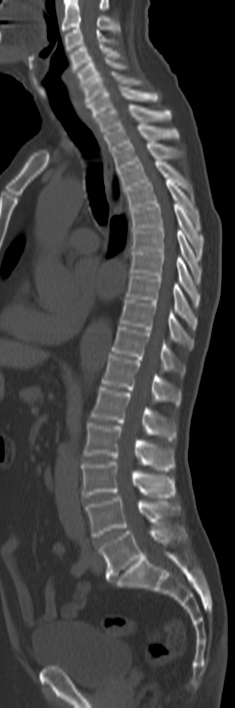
Sagittal CT following the curve of the spine, bone window.
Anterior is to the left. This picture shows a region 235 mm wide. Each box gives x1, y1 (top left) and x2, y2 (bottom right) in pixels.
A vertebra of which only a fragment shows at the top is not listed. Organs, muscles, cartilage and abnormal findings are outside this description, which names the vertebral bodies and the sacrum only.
Vertebral bodies, top to bottom:
C2: x1=61 y1=0 x2=80 y2=29 (only partly shown)
C3: x1=65 y1=30 x2=82 y2=47
C4: x1=70 y1=47 x2=88 y2=66
C5: x1=79 y1=65 x2=96 y2=80
C6: x1=81 y1=78 x2=103 y2=95
C7: x1=86 y1=94 x2=109 y2=112
T1: x1=98 y1=111 x2=118 y2=130
T2: x1=106 y1=130 x2=127 y2=148
T3: x1=113 y1=149 x2=136 y2=167
T4: x1=121 y1=166 x2=145 y2=188
T5: x1=127 y1=185 x2=155 y2=206
T6: x1=133 y1=207 x2=162 y2=227
T7: x1=133 y1=231 x2=163 y2=251
T8: x1=133 y1=253 x2=163 y2=275
T9: x1=128 y1=276 x2=160 y2=299
T10: x1=123 y1=301 x2=155 y2=328
T11: x1=113 y1=328 x2=148 y2=356
T12: x1=104 y1=357 x2=137 y2=387
L1: x1=93 y1=390 x2=129 y2=419
L2: x1=85 y1=425 x2=119 y2=455
L3: x1=83 y1=462 x2=116 y2=494
L4: x1=88 y1=498 x2=126 y2=534
L5: x1=102 y1=532 x2=137 y2=575
Sacrum and coccyx: x1=116 y1=552 x2=211 y2=686